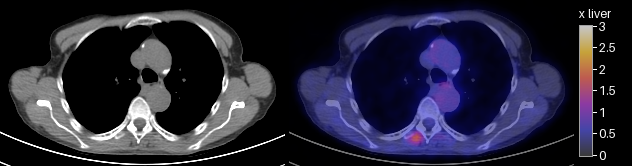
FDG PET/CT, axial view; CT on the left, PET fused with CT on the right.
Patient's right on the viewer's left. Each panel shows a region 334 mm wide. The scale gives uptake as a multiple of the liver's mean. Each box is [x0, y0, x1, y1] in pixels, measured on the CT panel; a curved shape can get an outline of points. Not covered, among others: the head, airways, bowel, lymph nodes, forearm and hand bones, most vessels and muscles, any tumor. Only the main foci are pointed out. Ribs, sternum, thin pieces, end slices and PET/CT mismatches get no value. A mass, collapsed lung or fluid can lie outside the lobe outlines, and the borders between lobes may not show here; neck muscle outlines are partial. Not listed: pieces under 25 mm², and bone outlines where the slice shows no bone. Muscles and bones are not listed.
Chest.
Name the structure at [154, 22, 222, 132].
Left upper lobe, mean uptake 0.2 times the liver's.
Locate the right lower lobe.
Outline 128,102 121,122 109,130 95,132 83,125 91,120 107,117.
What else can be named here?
Right upper lobe: [63, 26, 149, 123]; mean uptake 0.2 times the liver's
Aorta: [144, 40, 171, 69] and [147, 86, 169, 112]; mean uptake 0.7 times the liver's
Focal uptake in the right deep back muscles, at [123, 133, 131, 141]: peak uptake 1.8 times the liver's mean.